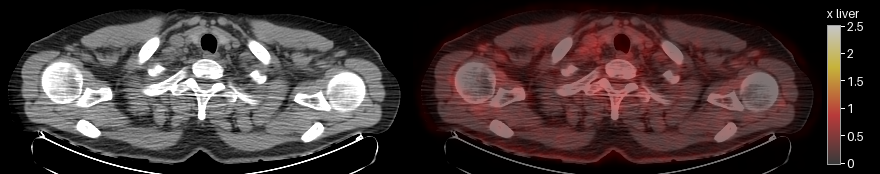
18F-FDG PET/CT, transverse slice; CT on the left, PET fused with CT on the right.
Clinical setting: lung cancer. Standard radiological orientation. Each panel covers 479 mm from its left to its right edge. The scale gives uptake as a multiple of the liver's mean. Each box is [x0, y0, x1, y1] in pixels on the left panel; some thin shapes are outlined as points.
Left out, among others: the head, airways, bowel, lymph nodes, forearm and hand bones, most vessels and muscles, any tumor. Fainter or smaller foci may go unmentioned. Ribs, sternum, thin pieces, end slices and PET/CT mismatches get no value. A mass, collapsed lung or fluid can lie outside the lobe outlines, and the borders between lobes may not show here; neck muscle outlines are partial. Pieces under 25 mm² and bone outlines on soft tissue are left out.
Level of the thoracic inlet.
[{"structure": "left thyroid lobe", "location": "[208, 30, 228, 44]"}, {"structure": "right thyroid lobe", "location": "[189, 28, 207, 44]"}, {"structure": "left deep back muscles", "location": "[208, 97, 230, 121]", "uptake": "mean uptake 0.3 times the liver's"}, {"structure": "right deep back muscles", "location": "[171, 93, 195, 117]", "uptake": "mean uptake 0.3 times the liver's"}, {"structure": "left clavicle", "location": "[249, 41, 268, 62]"}, {"structure": "right clavicle", "location": "[140, 37, 158, 61]"}, {"structure": "left humerus", "location": "[325, 72, 364, 111]", "uptake": "mean uptake 0.1 times the liver's"}, {"structure": "right humerus", "location": "[42, 61, 83, 103]", "uptake": "mean uptake 0.2 times the liver's"}, {"structure": "left scapula", "location": "[295, 90, 331, 110] and [302, 122, 323, 141]", "uptake": "mean uptake 0.3 times the liver's"}, {"structure": "right scapula", "location": "[72, 87, 111, 106] and [77, 119, 99, 136]", "uptake": "mean uptake 0.3 times the liver's"}, {"structure": "vertebrae (parts of two levels)", "location": "[192, 59, 222, 78] and [172, 79, 196, 95] and [213, 83, 224, 88] and outline 191,85 204,91 212,87 221,89 207,100 202,119 198,117 198,100 194,91 189,87 and [223, 91, 235, 101]", "uptake": "mean uptake 0.5 times the liver's"}, {"structure": "right ribs", "location": "[148, 66, 164, 75] and outline 182,70 184,75 170,89 151,95 145,93 144,90 147,86 162,83"}, {"structure": "left ribs", "location": "[249, 71, 265, 83] and [235, 90, 254, 103]"}]